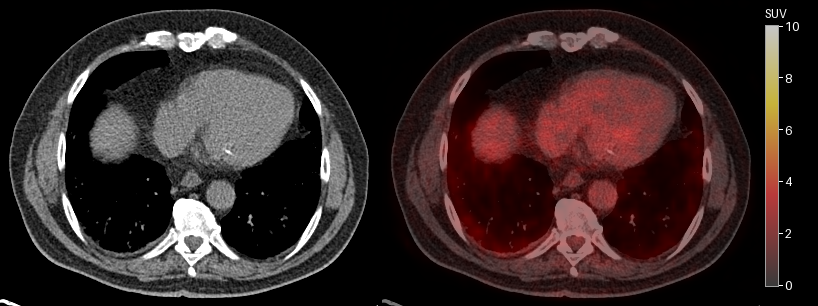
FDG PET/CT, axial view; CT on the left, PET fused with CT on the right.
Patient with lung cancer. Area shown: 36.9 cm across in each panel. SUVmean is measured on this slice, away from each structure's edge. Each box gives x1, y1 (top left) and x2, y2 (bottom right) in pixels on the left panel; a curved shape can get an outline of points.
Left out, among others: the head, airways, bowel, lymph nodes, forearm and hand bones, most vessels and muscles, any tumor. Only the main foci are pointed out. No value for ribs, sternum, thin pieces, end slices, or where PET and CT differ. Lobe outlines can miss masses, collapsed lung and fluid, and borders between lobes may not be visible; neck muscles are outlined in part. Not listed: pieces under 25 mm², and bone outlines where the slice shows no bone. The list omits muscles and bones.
Lower chest and upper abdomen.
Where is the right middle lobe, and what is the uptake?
Outline 144,51 164,51 167,60 158,66 139,70 115,87 105,87 106,107 89,130 67,143 71,108 88,77 110,59; SUVmean 0.4.
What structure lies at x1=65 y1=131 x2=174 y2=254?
Right lower lobe, SUVmean 1.2.
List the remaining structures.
Inferior vena cava: x1=164 y1=148 x2=183 y2=155
Right atrium: x1=152 y1=96 x2=200 y2=153; SUVmean 2.5
Left ventricle: x1=208 y1=90 x2=288 y2=155; SUVmean 2.3
Aorta: x1=205 y1=181 x2=235 y2=209; SUVmean 2.2
Left atrium: x1=199 y1=141 x2=223 y2=158
Left lower lobe: x1=221 y1=150 x2=320 y2=258; SUVmean 1.0
Liver: x1=96 y1=111 x2=134 y2=149
Left upper lobe: x1=279 y1=99 x2=321 y2=153
Myocardium: outline 267,81 291,91 294,117 271,152 252,163 232,164 225,156 254,150 272,135 289,107 287,96 277,89 253,92 221,118 207,137 205,119 236,91; SUVmean 1.9
Right ventricle: x1=181 y1=68 x2=267 y2=123; SUVmean 2.1